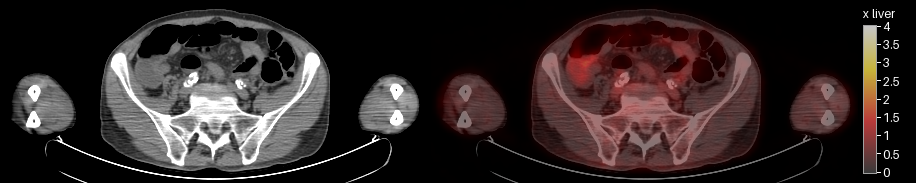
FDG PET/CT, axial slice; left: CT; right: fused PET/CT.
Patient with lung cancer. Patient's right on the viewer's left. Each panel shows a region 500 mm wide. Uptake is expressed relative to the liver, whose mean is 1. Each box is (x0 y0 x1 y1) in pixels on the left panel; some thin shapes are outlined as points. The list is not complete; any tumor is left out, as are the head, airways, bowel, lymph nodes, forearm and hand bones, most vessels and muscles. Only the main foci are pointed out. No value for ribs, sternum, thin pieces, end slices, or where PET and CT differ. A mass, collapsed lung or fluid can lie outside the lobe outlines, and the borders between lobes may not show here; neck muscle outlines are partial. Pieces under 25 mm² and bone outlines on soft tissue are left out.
Pelvis.
The left iliac artery is at (235 79 246 88). Right iliac artery at (184 73 197 85). The left iliac vein is at (227 82 248 98). The right iliac vein is at (180 86 190 96). The left deep back muscles are at (217 146 238 165), mean uptake 0.4 times the liver's. Right deep back muscles (187 145 208 164): mean uptake 0.3 times the liver's. Left gluteus maximus (260 140 296 159): mean uptake 0.4 times the liver's. Right gluteus maximus: (134 142 165 159). The left gluteus medius is at outline 321,74 325,80 325,91 313,122 307,128 282,140 266,144 266,139 281,119 307,95, mean uptake 0.3 times the liver's. Right gluteus medius outline 108,75 115,79 123,96 154,127 163,140 163,146 134,136 116,121 106,95: mean uptake 0.3 times the liver's. The left iliopsoas is at (252 68 302 110), mean uptake 0.3 times the liver's. The right iliopsoas is at (130 75 179 112), mean uptake 0.3 times the liver's. The left ilium is at outline 309,53 315,54 319,63 307,88 281,114 262,139 255,159 250,163 243,163 239,148 259,126 264,115 280,108 297,93 302,84, mean uptake 0.5 times the liver's. Right ilium outline 119,53 125,57 129,84 134,94 146,107 165,115 169,127 184,143 186,152 181,165 172,162 167,154 168,147 155,123 129,96 112,68 112,58: mean uptake 0.5 times the liver's. The sacrum is at (166 97 261 155), mean uptake 0.6 times the liver's.